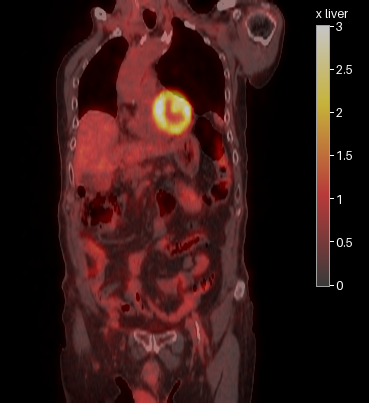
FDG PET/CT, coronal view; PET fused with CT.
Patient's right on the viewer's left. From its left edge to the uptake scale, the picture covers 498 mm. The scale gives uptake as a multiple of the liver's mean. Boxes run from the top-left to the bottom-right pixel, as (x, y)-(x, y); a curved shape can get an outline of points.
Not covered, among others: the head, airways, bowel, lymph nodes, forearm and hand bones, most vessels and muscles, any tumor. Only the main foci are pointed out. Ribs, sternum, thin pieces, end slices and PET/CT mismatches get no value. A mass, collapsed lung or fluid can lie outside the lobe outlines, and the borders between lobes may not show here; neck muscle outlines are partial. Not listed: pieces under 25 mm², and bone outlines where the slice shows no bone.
The plane lies in the front part of the trunk.
Anatomy and uptake:
- Gallbladder: (78, 175)-(94, 186)
- Liver: (74, 112)-(175, 180); mean uptake on this slice 0.9 times the whole liver's mean
- Right middle lobe: (91, 97)-(116, 115)
- Left upper lobe: (157, 19)-(224, 115); mean uptake 0.2 times the liver's
- Right upper lobe: (80, 37)-(127, 115); mean uptake 0.2 times the liver's
- Pancreas: (121, 166)-(142, 180) and (164, 166)-(173, 174); mean uptake 0.7 times the liver's
- Stomach: (174, 134)-(198, 177); mean uptake 0.6 times the liver's
- Left thyroid lobe: (157, 9)-(162, 24)
- Right thyroid lobe: (132, 0)-(143, 24)
- Myocardium: outline (166, 94) (176, 94) (177, 97) (183, 97) (191, 106) (191, 124) (183, 133) (173, 133) (170, 136) (161, 127) (158, 127) (152, 118) (151, 109) (153, 103) (155, 100) (159, 100) (160, 97) (165, 97); mean uptake 2.7 times the liver's
- Right atrium: (117, 100)-(121, 115)
- Left ventricle: (160, 100)-(186, 127); mean uptake 1.6 times the liver's
- Right ventricle: (127, 97)-(169, 143); mean uptake 0.7 times the liver's
- Aorta: (117, 41)-(163, 102); mean uptake 0.7 times the liver's
- Left external iliac or femoral artery: (192, 312)-(204, 349)
- Left external iliac or femoral vein: (186, 319)-(196, 343)
- Portal and splenic vein: (154, 172)-(160, 174)
- Pulmonary artery: (140, 75)-(155, 96); mean uptake 0.7 times the liver's
- Left iliopsoas: (212, 297)-(230, 340); mean uptake 0.3 times the liver's
- Left pubic bone: (153, 331)-(175, 352); mean uptake 0.4 times the liver's
- Left ilium: (234, 281)-(243, 299)
- Right pubic bone: (134, 331)-(151, 352); mean uptake 0.5 times the liver's
- Left clavicle: (218, 0)-(233, 8)
- Right clavicle: (95, 9)-(105, 21)
- Left humerus: (245, 9)-(275, 43); mean uptake 0.2 times the liver's
- Left scapula: (233, 9)-(240, 18) and (263, 6)-(268, 11)
- Right ribs: (110, 28)-(120, 40) and (96, 47)-(99, 52) and (83, 62)-(87, 68) and (73, 78)-(78, 86) and (72, 100)-(77, 108) and (72, 119)-(77, 127) and (70, 137)-(74, 149) and (69, 162)-(73, 183)
- Left ribs: (184, 22)-(194, 30) and (204, 37)-(209, 43) and (220, 53)-(224, 58) and (224, 72)-(229, 77) and (225, 91)-(229, 102) and (225, 112)-(229, 124) and (228, 131)-(232, 143) and (233, 150)-(238, 165) and (236, 209)-(239, 215)